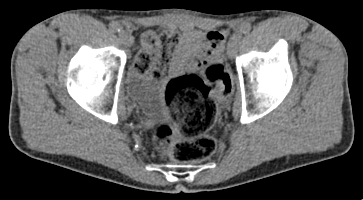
Axial CT, soft-tissue window.
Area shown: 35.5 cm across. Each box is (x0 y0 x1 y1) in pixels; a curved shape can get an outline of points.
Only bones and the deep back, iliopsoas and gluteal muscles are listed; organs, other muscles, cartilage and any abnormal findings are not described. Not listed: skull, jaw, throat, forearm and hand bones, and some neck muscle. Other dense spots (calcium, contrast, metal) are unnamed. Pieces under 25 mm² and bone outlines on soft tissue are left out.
Pelvis.
On this slice:
Left ilium and acetabulum: (236 39 292 122)
Right ilium and acetabulum: (68 45 126 122)
Sacrum: (147 163 214 181)
Left gluteus maximus: outline 335,109 338,133 329,144 281,153 226,178 202,176 214,170 235,146 272,129 301,125
Right gluteus maximus: outline 25,109 47,122 80,126 118,140 148,173 154,174 154,178 136,178 74,153 36,147 25,138
Left gluteus medius: (278 46 340 127)
Right gluteus medius: (16 48 60 121)
Left gluteus minimus: outline 302,42 312,46 311,76 297,102 288,110 276,113 298,75
Right gluteus minimus: outline 48,46 52,49 55,75 81,110 62,104 48,87 42,67
Left iliopsoas: (242 17 298 47)
Right iliopsoas: (61 16 117 45)